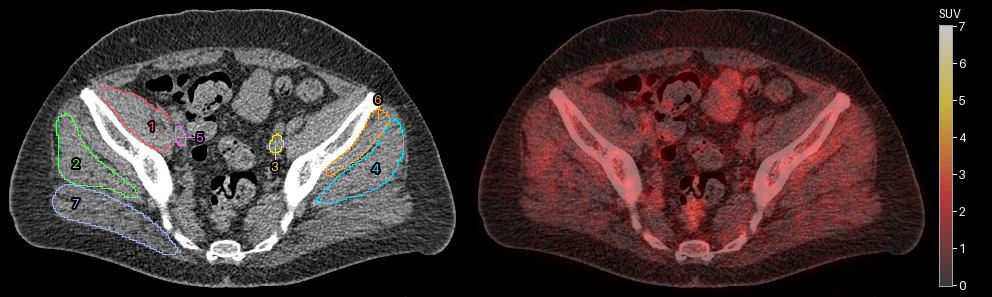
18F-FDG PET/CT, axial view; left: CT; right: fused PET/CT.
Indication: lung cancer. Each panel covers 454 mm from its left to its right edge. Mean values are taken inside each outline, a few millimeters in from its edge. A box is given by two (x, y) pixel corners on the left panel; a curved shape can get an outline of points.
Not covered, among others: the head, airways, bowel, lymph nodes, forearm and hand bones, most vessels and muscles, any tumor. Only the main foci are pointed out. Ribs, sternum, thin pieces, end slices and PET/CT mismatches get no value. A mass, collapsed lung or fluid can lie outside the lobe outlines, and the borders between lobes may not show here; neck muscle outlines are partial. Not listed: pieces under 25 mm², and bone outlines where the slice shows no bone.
Pelvis.
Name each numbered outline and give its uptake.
1: right iliopsoas, SUVmean 1.1
2: right gluteus medius, SUVmean 1.3
3: left external iliac vein
4: left gluteus medius, SUVmean 1.2
5: right iliac vein
6: left gluteus minimus, SUVmean 1.9
7: right gluteus maximus, SUVmean 0.8
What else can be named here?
Left iliac artery: (275, 121)-(283, 132)
Right iliac artery: (172, 112)-(181, 122)
Left gluteus maximus: (273, 190)-(408, 260); SUVmean 1.1
Right gluteus minimus: outline (75, 103) (86, 109) (95, 129) (128, 161) (134, 174) (124, 174) (116, 169) (85, 140) (70, 109); SUVmean 1.2
Left iliopsoas: (282, 92)-(363, 154); SUVmean 0.9
Left ilium: outline (369, 93) (380, 98) (380, 105) (369, 112) (365, 125) (349, 148) (322, 170) (312, 188) (292, 208) (287, 200) (286, 178) (293, 161) (326, 140) (363, 105) and (281, 210)-(292, 231); SUVmean 1.8
Right ilium: outline (84, 89) (92, 90) (125, 129) (163, 158) (171, 180) (171, 194) (165, 206) (161, 206) (145, 188) (133, 164) (104, 139) (89, 106) (81, 97) and (162, 213)-(169, 226); SUVmean 1.7
Sacrum: (207, 233)-(277, 260) and (175, 232)-(198, 248); SUVmean 1.3